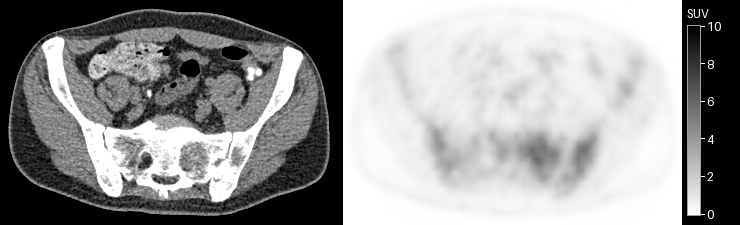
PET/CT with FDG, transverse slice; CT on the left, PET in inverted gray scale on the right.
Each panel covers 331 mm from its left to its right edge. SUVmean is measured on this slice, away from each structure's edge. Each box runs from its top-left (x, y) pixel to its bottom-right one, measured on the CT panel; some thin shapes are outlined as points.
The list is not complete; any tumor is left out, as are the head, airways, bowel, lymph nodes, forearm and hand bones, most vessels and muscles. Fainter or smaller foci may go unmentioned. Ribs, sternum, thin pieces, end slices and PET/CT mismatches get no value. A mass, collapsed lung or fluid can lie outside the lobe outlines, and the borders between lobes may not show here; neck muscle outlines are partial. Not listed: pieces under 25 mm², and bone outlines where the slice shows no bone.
Pelvis.
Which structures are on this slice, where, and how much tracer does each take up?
| Structure | Location | Uptake |
|---|---|---|
| left iliac artery | (205, 77) to (212, 85) | - |
| right iliac artery | (131, 86) to (138, 92) | - |
| left iliac vein | (196, 98) to (212, 117) | SUVmean about 1.4 |
| right iliac vein | (130, 92) to (141, 103) | - |
| left deep back muscles | (176, 190) to (201, 199) | - |
| right deep back muscles | (130, 184) to (156, 199) | SUVmean about 0.8 |
| left gluteus maximus | outline (279, 157) (283, 158) (283, 163) (272, 174) (260, 182) (242, 188) (242, 183) (251, 172) | SUVmean about 0.7 |
| right gluteus maximus | outline (51, 154) (58, 155) (86, 172) (92, 177) (95, 185) (88, 185) (54, 165) | SUVmean about 0.6 |
| left gluteus medius | outline (305, 81) (312, 83) (315, 105) (303, 136) (268, 157) (261, 165) (247, 169) (248, 160) (265, 127) (296, 102) | SUVmean about 0.8 |
| right gluteus medius | (25, 81) to (92, 168) | SUVmean about 0.6 |
| left gluteus minimus | (276, 89) to (300, 116) | - |
| right gluteus minimus | outline (39, 61) (43, 61) (47, 82) (66, 112) (57, 108) (45, 94) (37, 71) | - |
| left iliopsoas | (208, 60) to (281, 128) | SUVmean about 0.8 |
| right iliopsoas | (65, 63) to (129, 122) | SUVmean about 0.8 |
| left ilium | outline (285, 47) (301, 53) (289, 97) (258, 130) (229, 196) (213, 200) (210, 184) (230, 153) (230, 135) (249, 129) (270, 102) (282, 77) | SUVmean about 2.2 outside the focus |
| right ilium | outline (56, 37) (63, 38) (61, 60) (73, 100) (91, 121) (104, 127) (101, 133) (103, 146) (120, 175) (118, 196) (108, 194) (97, 180) (82, 126) (60, 102) (51, 86) (48, 61) (42, 46) (45, 41) | SUVmean about 2.0 away from the focus |
| sacrum | (105, 121) to (230, 197) | SUVmean about 2.2 outside the focus |
Focal uptake in the sacrum, at (177, 136) to (215, 170): peak SUV 5.9 in this picture. A focus of increased uptake lies in the left ilium, at (231, 139) to (249, 172); peak SUV 5.4 in this picture. There is a focus of increased uptake in the right ilium (peak SUV 4.3 in this picture), at (94, 140) to (99, 148).